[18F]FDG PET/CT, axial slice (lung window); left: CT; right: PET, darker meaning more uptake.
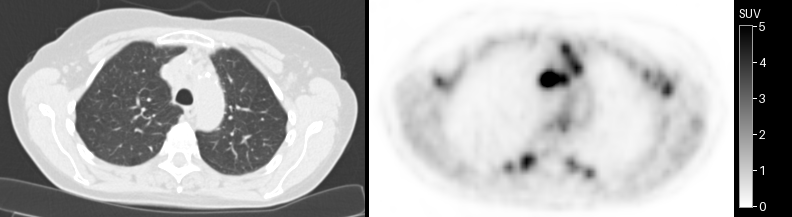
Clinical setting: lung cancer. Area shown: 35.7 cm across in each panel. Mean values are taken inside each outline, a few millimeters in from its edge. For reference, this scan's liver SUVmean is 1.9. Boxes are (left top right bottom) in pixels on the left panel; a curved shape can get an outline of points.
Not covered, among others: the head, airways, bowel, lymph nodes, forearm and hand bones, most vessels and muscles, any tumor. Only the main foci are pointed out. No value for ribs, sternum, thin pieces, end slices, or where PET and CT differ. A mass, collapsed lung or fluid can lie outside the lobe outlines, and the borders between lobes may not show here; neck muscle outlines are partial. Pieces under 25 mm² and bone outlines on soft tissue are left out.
Chest.
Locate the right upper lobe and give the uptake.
At (76 41 186 166); SUVmean 0.3, well below the liver.
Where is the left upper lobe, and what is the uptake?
At (196 48 287 175); SUVmean 0.3 outside the focus, well below the liver.
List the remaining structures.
Right ribs: (86 61 102 86) and (68 102 75 113) and (66 119 73 135) and (160 144 166 154) and (77 145 93 163)
Aorta: (193 76 222 127); SUVmean 1.2, below the liver
Sternum: (158 31 213 47)
Right scapula: outline 41,104 47,105 54,112 54,130 58,141 87,183 74,177 74,166 59,147 53,134 52,121 41,111 39,107
Vertebrae (parts of two levels): (171 124 193 133) and (159 133 201 181); SUVmean 1.0
Right deep back muscles: (140 170 173 189); SUVmean 0.7
Left deep back muscles: (183 173 212 189); SUVmean 0.7
Left scapula: outline 317,121 321,122 320,129 307,138 301,159 283,179 282,190 266,197 265,194 279,184 298,160 303,151 306,130 309,125
Left ribs: (268 79 283 100) and (288 111 295 124) and (285 131 295 144) and (194 148 199 157) and (265 156 279 173)
There is a focus of increased uptake in the chest, near the midline, next to the aorta and the right upper lobe (peak above SUV 5, the top of the scale), at (169 68 198 89). Focal uptake in the chest, left of the midline, next to the sternum and the left upper lobe, at (191 43 213 72): peak above SUV 5, the top of the scale. There is a focus of increased uptake in the chest, right of the midline, next to the right upper lobe and the spine (peak SUV 4.8 in this picture), at (151 154 166 170). Focal uptake in the chest, left of the midline, at (292 81 303 95): peak SUV 4.1 in this picture. There is a focus of increased uptake in the chest, right of the midline (peak SUV 3.6 in this picture), at (66 78 77 86). Focal uptake in the chest, left of the midline, next to the left upper lobe and the spine, at (199 160 207 167): peak SUV 3.2 in this picture. At the edge of a vertebra, degenerative change or muscle can take up FDG; infection, inflammation or a tumor can look the same.